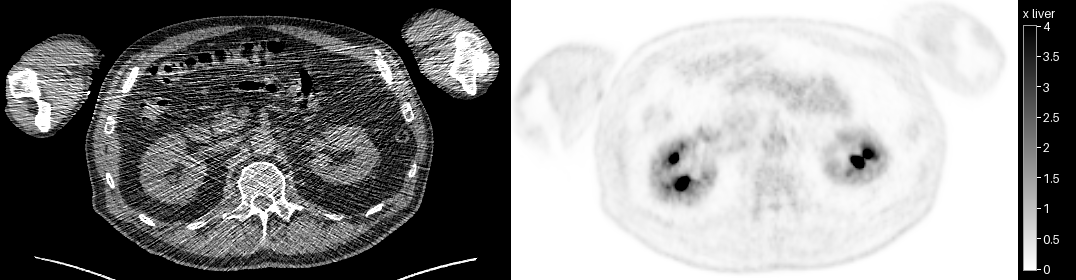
[18F]FDG PET/CT, transverse slice; CT on the left, PET in inverted gray scale on the right.
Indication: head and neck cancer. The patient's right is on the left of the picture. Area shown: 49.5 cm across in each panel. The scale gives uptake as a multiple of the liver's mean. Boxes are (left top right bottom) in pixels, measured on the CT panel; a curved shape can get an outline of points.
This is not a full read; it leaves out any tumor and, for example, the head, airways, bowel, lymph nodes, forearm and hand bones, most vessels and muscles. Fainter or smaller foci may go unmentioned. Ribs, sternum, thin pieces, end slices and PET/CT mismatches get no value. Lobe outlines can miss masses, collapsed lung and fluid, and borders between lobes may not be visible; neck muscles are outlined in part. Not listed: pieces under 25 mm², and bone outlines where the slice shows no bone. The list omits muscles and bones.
Abdominal level.
The left kidney is at (308 127 377 185), mean uptake 1.7 times the liver's. Right kidney, (141 136 206 205), mean uptake 2.2 times the liver's. The liver is at (107 133 123 183). The pancreas is at (213 103 243 135), mean uptake 0.7 times the liver's. Aorta, (250 130 275 155), mean uptake 0.8 times the liver's. The inferior vena cava is at (216 140 235 151).
On PET there is increased uptake at (336 169 342 175) and (338 143 367 170), in or next to the left kidney (brightest of these: peak above 4 times the liver's mean, the top of the scale). On PET there is increased uptake at (151 143 174 168) and (151 174 183 194), in or next to the right kidney (brightest of these: peak above 4 times the liver's mean, the top of the scale).